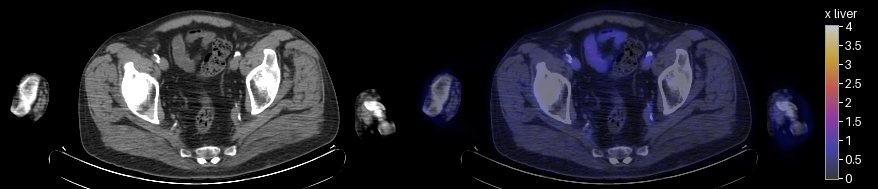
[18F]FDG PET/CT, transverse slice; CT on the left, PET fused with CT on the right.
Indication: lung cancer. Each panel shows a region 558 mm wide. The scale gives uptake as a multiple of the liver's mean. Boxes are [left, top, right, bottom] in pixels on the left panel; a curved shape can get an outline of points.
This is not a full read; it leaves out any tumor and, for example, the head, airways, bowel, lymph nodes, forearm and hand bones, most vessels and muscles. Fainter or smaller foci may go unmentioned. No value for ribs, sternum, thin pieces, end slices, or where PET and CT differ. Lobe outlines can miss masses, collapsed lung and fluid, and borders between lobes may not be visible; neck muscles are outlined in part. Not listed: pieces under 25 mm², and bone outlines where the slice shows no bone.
Pelvis.
Left external iliac artery at [234, 52, 240, 58]. The right external iliac or femoral artery is at [152, 55, 158, 61]. Left external iliac vein at [229, 58, 238, 70]. Right external iliac vein: [159, 58, 168, 70]. The left gluteus maximus is at [237, 107, 321, 160], mean uptake 0.2 times the liver's. The right gluteus maximus is at [96, 117, 180, 164], mean uptake 0.3 times the liver's. The left gluteus medius is at [282, 53, 318, 111], mean uptake 0.3 times the liver's. Right gluteus medius, [85, 70, 117, 120], mean uptake 0.3 times the liver's. The left gluteus minimus is at [275, 49, 292, 105], mean uptake 0.3 times the liver's. The right gluteus minimus is at outline 108,68 113,69 116,83 129,112 116,102 109,90, mean uptake 0.4 times the liver's. Left iliopsoas, [240, 35, 279, 72], mean uptake 0.2 times the liver's. The right iliopsoas is at [117, 48, 156, 75], mean uptake 0.3 times the liver's. Left ilium and acetabulum, [246, 49, 279, 114], mean uptake 0.2 times the liver's. Right ilium and acetabulum [122, 63, 158, 123]: mean uptake 0.2 times the liver's. Sacrum, [196, 147, 219, 163] and [225, 146, 235, 155] and [180, 149, 190, 156], mean uptake 0.2 times the liver's.